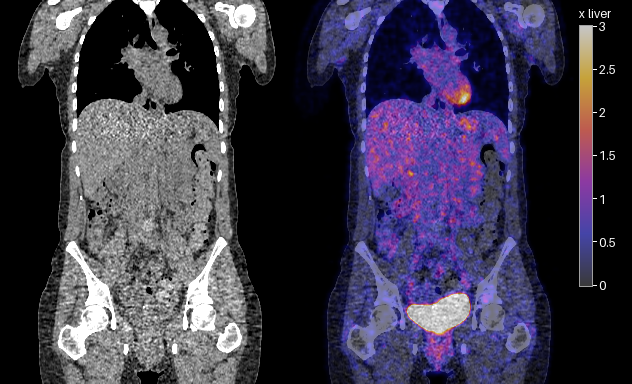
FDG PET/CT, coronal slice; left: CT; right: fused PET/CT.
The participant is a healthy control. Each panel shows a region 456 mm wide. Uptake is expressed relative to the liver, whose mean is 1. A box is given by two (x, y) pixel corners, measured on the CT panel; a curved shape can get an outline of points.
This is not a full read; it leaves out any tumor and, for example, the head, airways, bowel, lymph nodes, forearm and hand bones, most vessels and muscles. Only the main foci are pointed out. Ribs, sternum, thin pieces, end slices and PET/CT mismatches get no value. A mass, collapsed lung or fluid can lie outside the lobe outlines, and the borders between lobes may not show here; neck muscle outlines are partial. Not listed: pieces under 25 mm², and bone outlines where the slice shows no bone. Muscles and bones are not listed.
The plane lies in the middle of the trunk.
Urinary bladder, (135, 308)-(172, 321), peak above 3 times the liver's mean, the top of the scale. The liver is at (76, 100)-(150, 197), here 1.0 times the whole liver's mean. Left lower lobe (165, 85)-(219, 127): mean uptake 0.2 times the liver's. The right lower lobe is at (76, 70)-(140, 113) and (144, 103)-(147, 109), mean uptake 0.2 times the liver's. Right middle lobe (78, 59)-(130, 80): mean uptake 0.2 times the liver's. Left upper lobe (155, 0)-(218, 90): mean uptake 0.2 times the liver's. Right upper lobe, (79, 0)-(144, 61), mean uptake 0.2 times the liver's. Pancreas (168, 136)-(192, 153): mean uptake 1.0 times the liver's. Spleen, (182, 111)-(219, 157), mean uptake 0.8 times the liver's. The stomach is at (166, 116)-(192, 137), mean uptake 1.4 times the liver's. Myocardium (162, 76)-(181, 102): peak above 3 times the liver's mean, the top of the scale. The left atrium is at (135, 56)-(167, 91), mean uptake 0.8 times the liver's. Left ventricle: (166, 84)-(171, 90). Aorta (148, 117)-(161, 213) and (154, 29)-(167, 40): mean uptake 0.8 times the liver's. The left iliac artery is at outline (154, 232) (157, 233) (160, 239) (164, 240) (174, 267) (172, 267) (170, 263) (170, 258) (168, 257) (166, 249) (162, 247) (159, 237) (154, 234). Right iliac artery at (121, 242)-(136, 266). Left iliac vein: (139, 232)-(161, 250) and (173, 273)-(181, 286). Right iliac vein at (129, 229)-(138, 242) and (117, 267)-(123, 282). Inferior vena cava, (128, 129)-(144, 200) and (131, 92)-(145, 121), mean uptake 0.8 times the liver's. Pulmonary artery (123, 48)-(148, 61) and (159, 41)-(167, 49): mean uptake 0.9 times the liver's.
Increased uptake in or close to the urinary bladder lies at (118, 293)-(180, 333); peak above 3 times the liver's mean, the top of the scale. The bladder's uptake reaches beyond its CT outline.